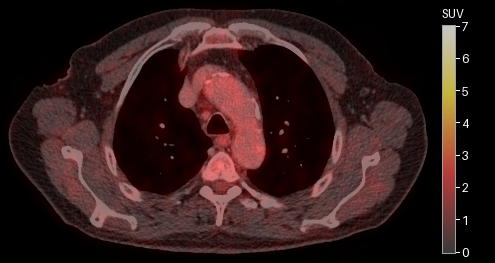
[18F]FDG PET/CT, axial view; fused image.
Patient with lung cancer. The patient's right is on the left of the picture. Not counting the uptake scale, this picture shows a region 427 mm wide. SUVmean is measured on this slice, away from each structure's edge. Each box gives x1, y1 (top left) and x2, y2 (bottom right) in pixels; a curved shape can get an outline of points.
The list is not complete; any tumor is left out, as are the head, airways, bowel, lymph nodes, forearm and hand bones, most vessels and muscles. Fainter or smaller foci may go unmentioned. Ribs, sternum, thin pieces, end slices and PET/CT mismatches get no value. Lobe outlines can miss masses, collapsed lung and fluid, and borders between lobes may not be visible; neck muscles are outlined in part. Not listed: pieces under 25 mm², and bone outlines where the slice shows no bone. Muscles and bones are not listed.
Thoracic level.
Left upper lobe x1=242 y1=47 x2=332 y2=195: SUVmean 0.4. Right upper lobe x1=115 y1=50 x2=211 y2=193: SUVmean 0.4. The aorta is at x1=207 y1=76 x2=264 y2=167, SUVmean 1.8.